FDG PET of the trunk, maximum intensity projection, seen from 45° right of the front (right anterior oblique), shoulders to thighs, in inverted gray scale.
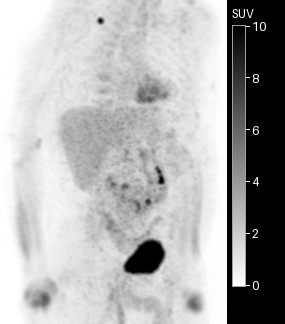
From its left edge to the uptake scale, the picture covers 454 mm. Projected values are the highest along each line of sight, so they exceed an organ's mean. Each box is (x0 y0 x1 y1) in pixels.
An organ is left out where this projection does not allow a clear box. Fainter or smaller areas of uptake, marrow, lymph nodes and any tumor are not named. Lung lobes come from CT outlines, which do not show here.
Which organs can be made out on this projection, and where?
Visible uptake, head to foot:
Heart: (108 70 180 110); peak SUV 6.8 in this picture
Liver: (58 105 165 194); projected value about SUV 3.0
Left kidney: (134 146 170 204); peak over SUV 10, where the scale ends
Right kidney: (103 173 127 200); peak SUV 6.4 in this picture
Urinary bladder: (120 236 167 279); peak over SUV 10, where the scale ends
A focus of increased uptake lies in the right lung field, in or next to the right upper lobe, at (96 17 104 25); peak over SUV 10, where the scale ends. There is a focus of increased uptake in or next to an elbow, forearm or hand (peak SUV 6.5 in this picture), at (31 292 51 308). Focal uptake in or next to an elbow, forearm or hand, at (186 296 200 311): peak SUV 6.1 in this picture.
Further increased uptake at (105 218 115 230) and (143 197 151 206) (brightest of these: peak SUV 8.2 in this picture) lies outside the named organs, though on this projection it may overlap them. There is also increased uptake at (118 195 141 214) on this projection (peak SUV 7.0 in this picture).